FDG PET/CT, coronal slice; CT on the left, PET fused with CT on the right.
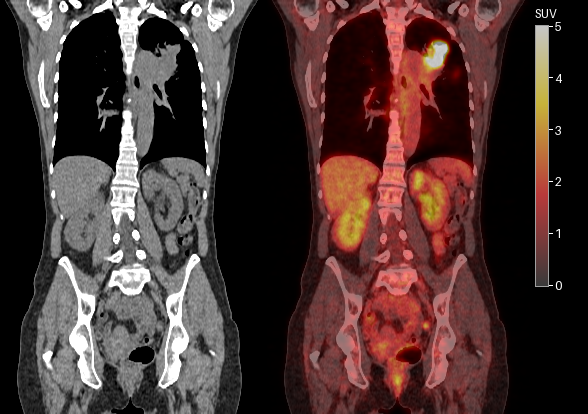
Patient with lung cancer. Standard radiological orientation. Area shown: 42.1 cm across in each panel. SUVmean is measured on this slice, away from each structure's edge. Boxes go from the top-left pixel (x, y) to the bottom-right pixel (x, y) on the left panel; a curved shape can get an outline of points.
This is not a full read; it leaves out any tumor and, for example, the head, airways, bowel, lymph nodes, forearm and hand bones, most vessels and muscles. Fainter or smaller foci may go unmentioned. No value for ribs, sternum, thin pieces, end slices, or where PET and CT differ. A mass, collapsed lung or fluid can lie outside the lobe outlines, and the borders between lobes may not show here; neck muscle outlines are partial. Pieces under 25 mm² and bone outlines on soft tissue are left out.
The plane lies in the middle of the trunk.
Structures:
- Right adrenal gland: (104, 180) to (108, 184)
- Left kidney: (142, 169) to (183, 229); SUVmean about 2.4
- Right kidney: (64, 193) to (103, 250); SUVmean about 2.9
- Liver: (54, 155) to (110, 216); SUVmean about 2.4
- Left lower lobe: (140, 81) to (205, 166); SUVmean about 0.5
- Right lower lobe: (53, 69) to (123, 168); SUVmean about 0.5
- Left upper lobe: outline (148, 19) (163, 19) (169, 22) (179, 30) (183, 40) (188, 41) (198, 67) (200, 85) (190, 81) (168, 80) (180, 70) (178, 64) (184, 45) (177, 36) (165, 36) (159, 43) (155, 53) (140, 46) (140, 26); SUVmean about 0.6
- Right upper lobe: (59, 11) to (120, 93); SUVmean about 0.4
- Spleen: (162, 157) to (203, 186); SUVmean about 1.8
- Aorta: (135, 51) to (155, 156); SUVmean about 1.7
- Left iliac vein: (149, 281) to (156, 289)
- Left gluteus maximus: (198, 380) to (214, 413) and (211, 322) to (221, 349); SUVmean about 0.5
- Right gluteus maximus: (46, 377) to (62, 413) and (38, 318) to (43, 331); SUVmean about 0.6
- Left gluteus medius: (187, 264) to (218, 342); SUVmean about 0.6
- Right gluteus medius: (41, 266) to (71, 342); SUVmean about 0.7
- Left gluteus minimus: (184, 315) to (194, 332)
- Right gluteus minimus: outline (73, 305) (75, 305) (76, 311) (75, 321) (73, 322) (71, 331) (66, 335) (64, 340) (62, 340) (62, 335) (66, 331) (71, 321) (71, 311)
- Left psoas: (137, 191) to (161, 263); SUVmean about 0.8
- Left iliopsoas: (164, 268) to (183, 291); SUVmean about 0.7
- Right psoas: (92, 197) to (109, 263); SUVmean about 0.7
- Right iliopsoas: (74, 268) to (95, 291); SUVmean about 0.6
- Left ilium, acetabulum and ischium: outline (191, 255) (197, 255) (199, 259) (195, 262) (188, 275) (186, 286) (183, 288) (180, 317) (188, 342) (178, 354) (180, 366) (176, 379) (165, 387) (160, 387) (158, 382) (165, 368) (165, 347) (168, 328) (170, 327) (167, 300) (170, 294) (175, 294) (182, 286); SUVmean about 1.1
- Right ilium, acetabulum and ischium: outline (62, 257) (66, 257) (68, 260) (80, 291) (94, 296) (94, 310) (89, 320) (89, 329) (92, 341) (92, 366) (100, 382) (99, 387) (96, 389) (82, 381) (81, 371) (77, 366) (79, 354) (70, 344) (69, 337) (77, 321) (78, 302) (76, 290) (70, 277) (59, 263); SUVmean about 1.0
- Sacrum: (109, 268) to (149, 293); SUVmean about 1.7
- Left clavicle: (181, 2) to (191, 12)
- Right clavicle: (69, 0) to (80, 6)
- Right femur: (43, 350) to (51, 368)
- Left humerus: (207, 0) to (233, 21); SUVmean about 0.4
- Right humerus: (27, 0) to (51, 18); SUVmean about 0.4
- Left scapula: (207, 13) to (221, 31) and (192, 4) to (200, 16) and (217, 84) to (218, 95); SUVmean about 0.8
- Right scapula: (38, 62) to (48, 106) and (37, 9) to (51, 31) and (59, 0) to (66, 10); SUVmean about 0.9
- Vertebrae (parts of 15 levels): (118, 0) to (122, 1) and (137, 0) to (146, 3) and (119, 4) to (148, 20) and (118, 19) to (136, 33) and (120, 34) to (134, 46) and (123, 47) to (134, 59) and (125, 60) to (132, 70) and (124, 111) to (127, 113) and (121, 116) to (131, 128) and (120, 129) to (134, 145) and (117, 148) to (136, 164) and (112, 165) to (138, 184) and (110, 187) to (136, 205) and (112, 208) to (134, 224) and (132, 230) to (139, 239) and (113, 234) to (118, 243) and (137, 249) to (144, 258) and (109, 251) to (120, 261) and (134, 262) to (139, 265); SUVmean about 1.9
- Right ribs: (93, 0) to (111, 12) and (70, 21) to (77, 29) and (60, 36) to (64, 44) and (56, 52) to (59, 63) and (54, 73) to (58, 81) and (54, 94) to (57, 102) and (54, 112) to (57, 123) and (52, 137) to (54, 147) and (49, 163) to (52, 173) and (51, 191) to (54, 198)
- Left ribs: (147, 4) to (165, 18) and (139, 21) to (142, 23) and (180, 28) to (188, 35) and (192, 43) to (197, 51) and (198, 62) to (202, 72) and (201, 82) to (204, 91) and (201, 101) to (205, 110) and (203, 118) to (205, 128) and (204, 142) to (207, 151) and (206, 165) to (209, 173) and (203, 191) to (205, 198)
A focus of increased uptake lies in the chest, left of the midline, next to the left upper lobe, at (157, 41) to (180, 68); peak over SUV 5, where the scale ends.